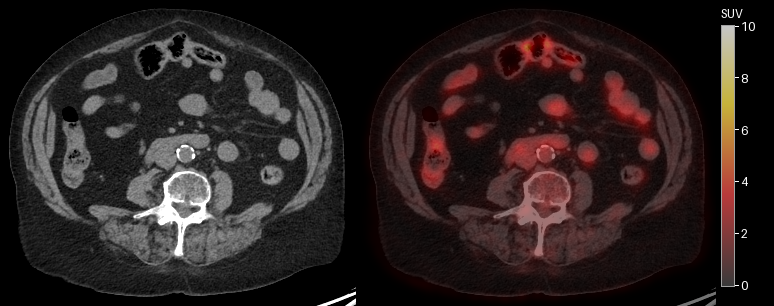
18F-FDG PET/CT, transverse slice; left: CT; right: fused PET/CT.
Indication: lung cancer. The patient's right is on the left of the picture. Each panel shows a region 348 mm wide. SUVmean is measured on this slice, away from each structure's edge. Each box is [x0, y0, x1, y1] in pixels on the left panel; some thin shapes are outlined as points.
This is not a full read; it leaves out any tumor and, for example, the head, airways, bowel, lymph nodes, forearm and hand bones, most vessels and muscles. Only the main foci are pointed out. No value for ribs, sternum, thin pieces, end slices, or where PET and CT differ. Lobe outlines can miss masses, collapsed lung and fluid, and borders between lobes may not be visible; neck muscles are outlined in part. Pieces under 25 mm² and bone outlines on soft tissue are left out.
Abdominal level.
Structures:
- Aorta: [176, 145, 194, 161]; SUVmean 2.4
- Inferior vena cava: [156, 151, 175, 167]; SUVmean 2.3
- Left deep back muscles: [186, 224, 254, 263]; SUVmean 0.8
- Right deep back muscles: [104, 222, 174, 263]; SUVmean 0.6
- Left psoas: [214, 172, 231, 210]; SUVmean 0.8
- Right psoas: [128, 172, 153, 204]; SUVmean 0.8
- Vertebra: outline 183,171 194,172 206,179 210,195 204,210 210,216 185,227 180,254 175,254 178,224 174,220 160,224 161,216 156,213 134,216 160,205 165,196 164,183 175,173; SUVmean 1.6